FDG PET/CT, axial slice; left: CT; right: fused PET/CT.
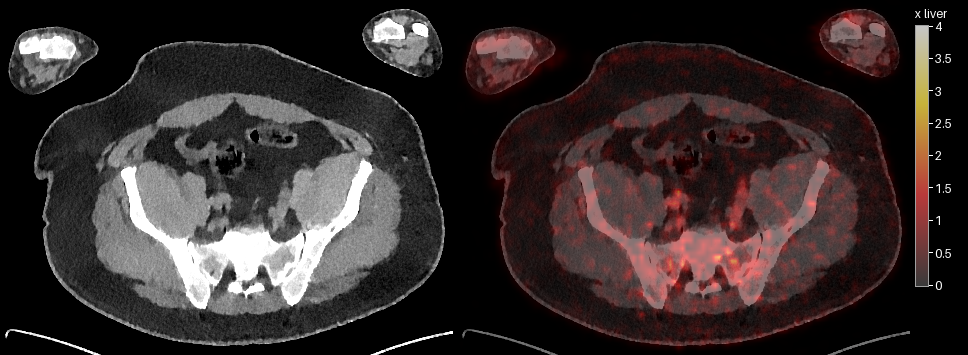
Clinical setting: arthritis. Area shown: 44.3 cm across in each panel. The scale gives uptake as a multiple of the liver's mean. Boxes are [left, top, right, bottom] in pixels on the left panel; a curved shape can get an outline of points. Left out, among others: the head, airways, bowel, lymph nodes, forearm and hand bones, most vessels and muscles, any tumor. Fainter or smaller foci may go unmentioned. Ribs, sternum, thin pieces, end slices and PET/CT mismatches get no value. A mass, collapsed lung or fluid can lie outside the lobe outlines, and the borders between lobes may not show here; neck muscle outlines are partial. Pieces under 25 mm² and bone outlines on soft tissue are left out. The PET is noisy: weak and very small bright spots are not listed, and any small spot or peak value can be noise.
The slice passes through the pelvis.
[{"structure": "left iliac artery", "location": "[280, 188, 288, 196]"}, {"structure": "right iliac artery", "location": "[218, 194, 228, 199]"}, {"structure": "left iliac vein", "location": "[275, 200, 288, 219]"}, {"structure": "right iliac vein", "location": "[211, 197, 223, 208]"}, {"structure": "left deep back muscles", "location": "[252, 291, 280, 311]", "uptake": "mean uptake 0.5 times the liver's"}, {"structure": "right deep back muscles", "location": "[212, 291, 242, 313]", "uptake": "mean uptake 0.4 times the liver's"}, {"structure": "left gluteus maximus", "location": "[309, 275, 360, 301]", "uptake": "mean uptake 0.3 times the liver's"}, {"structure": "right gluteus maximus", "location": "[129, 285, 183, 307]", "uptake": "mean uptake 0.2 times the liver's"}, {"structure": "left gluteus medius", "location": "[315, 181, 397, 277]", "uptake": "mean uptake 0.3 times the liver's"}, {"structure": "right gluteus medius", "location": "[94, 197, 179, 287]", "uptake": "mean uptake 0.3 times the liver's"}, {"structure": "left gluteus minimus", "location": "outline 372,172 380,181 373,207 367,219 349,230 358,214 361,189", "uptake": "mean uptake 0.3 times the liver's"}, {"structure": "right gluteus minimus", "location": "outline 117,181 125,192 131,224 143,236 126,230 118,219 114,194"}, {"structure": "left iliopsoas", "location": "[288, 152, 359, 227]", "uptake": "mean uptake 0.3 times the liver's"}, {"structure": "right iliopsoas", "location": "[140, 165, 207, 236]", "uptake": "mean uptake 0.3 times the liver's"}, {"structure": "left ilium", "location": "outline 362,160 367,160 372,170 361,188 357,215 326,243 307,279 303,295 295,304 288,304 282,286 301,261 305,234 310,230 320,230 344,209", "uptake": "mean uptake 0.5 times the liver's"}, {"structure": "right ilium", "location": "outline 126,167 135,167 135,187 145,215 173,239 186,240 192,264 208,282 205,307 196,307 190,301 167,246 133,224 129,196 121,176 121,170", "uptake": "mean uptake 0.6 times the liver's"}, {"structure": "sacrum", "location": "[187, 231, 303, 298]", "uptake": "mean uptake 0.8 times the liver's"}]